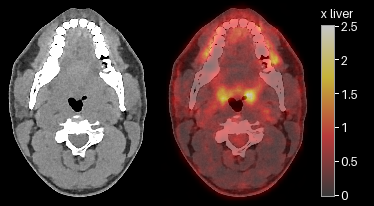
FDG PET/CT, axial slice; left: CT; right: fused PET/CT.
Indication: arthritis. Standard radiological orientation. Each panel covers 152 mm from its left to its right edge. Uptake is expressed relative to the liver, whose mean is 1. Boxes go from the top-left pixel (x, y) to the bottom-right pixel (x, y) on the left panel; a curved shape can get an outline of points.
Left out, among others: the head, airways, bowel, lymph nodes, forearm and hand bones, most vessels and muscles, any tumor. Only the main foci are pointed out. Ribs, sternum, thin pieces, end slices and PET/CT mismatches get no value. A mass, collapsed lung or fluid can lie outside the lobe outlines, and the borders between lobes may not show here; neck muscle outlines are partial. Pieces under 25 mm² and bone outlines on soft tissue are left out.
Level of the upper cervical spine.
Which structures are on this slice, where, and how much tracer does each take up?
| Structure | Location | Uptake |
|---|---|---|
| cervical vertebra | (52, 118) to (105, 160) | mean uptake 0.6 times the liver's |
Focal uptake at the level of the upper neck, left of the midline, in front of the spine, at (84, 89) to (95, 102): peak uptake 2.4 times the liver's mean. Focal uptake at the level of the upper neck, right of the midline, in front of the spine, at (58, 89) to (71, 102): peak uptake 2.0 times the liver's mean.